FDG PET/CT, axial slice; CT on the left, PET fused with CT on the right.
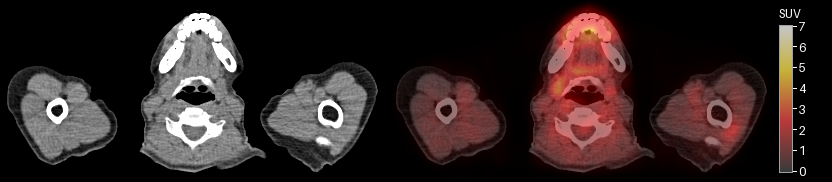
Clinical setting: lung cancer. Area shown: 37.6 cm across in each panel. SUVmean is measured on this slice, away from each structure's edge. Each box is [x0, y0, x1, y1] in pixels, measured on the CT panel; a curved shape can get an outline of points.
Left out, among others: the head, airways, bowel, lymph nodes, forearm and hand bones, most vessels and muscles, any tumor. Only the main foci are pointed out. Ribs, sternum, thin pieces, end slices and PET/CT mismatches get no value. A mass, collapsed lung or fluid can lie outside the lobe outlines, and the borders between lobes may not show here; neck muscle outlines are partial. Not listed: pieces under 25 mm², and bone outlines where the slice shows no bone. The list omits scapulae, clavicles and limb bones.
Level of the middle cervical spine.
Cervical vertebrae (parts of two levels) at [186, 108, 202, 115] and [166, 113, 225, 147].
Focal uptake at the level of the middle of the neck, over 4 cm in front of the spine, near the midline, at [191, 25, 212, 41]: SUV up to 4.3 here. There is a focus of increased uptake at the level of the middle of the neck, right of the midline, in front of the spine (SUV up to 3.6 here), at [165, 78, 173, 93]. There is a focus of increased uptake at the level of the middle of the neck, near the midline, in front of the spine (SUV up to 3.4 here), at [184, 69, 196, 73].